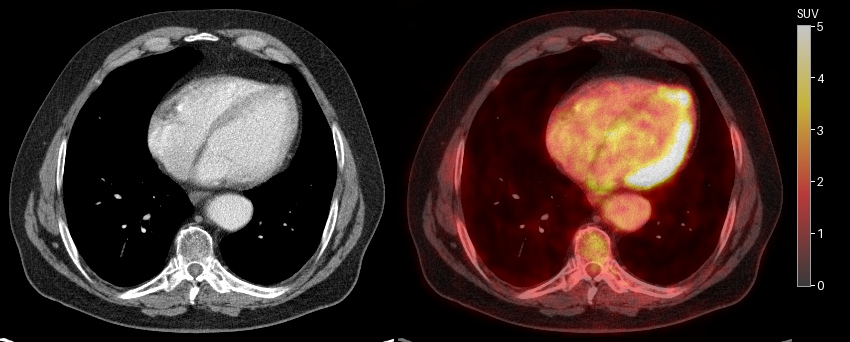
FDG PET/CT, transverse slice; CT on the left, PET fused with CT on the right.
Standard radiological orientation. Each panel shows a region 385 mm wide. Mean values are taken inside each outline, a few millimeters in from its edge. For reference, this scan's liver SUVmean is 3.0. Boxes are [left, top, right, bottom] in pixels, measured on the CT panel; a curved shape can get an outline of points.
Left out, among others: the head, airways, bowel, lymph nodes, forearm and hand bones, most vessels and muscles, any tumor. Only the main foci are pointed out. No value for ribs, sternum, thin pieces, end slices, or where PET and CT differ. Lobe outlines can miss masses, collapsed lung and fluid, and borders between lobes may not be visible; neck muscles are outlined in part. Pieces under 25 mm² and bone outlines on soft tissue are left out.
The slice passes through the chest.
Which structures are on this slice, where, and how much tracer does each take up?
Left lower lobe [222, 157, 335, 283]: SUVmean about 0.6, well below the liver. Right lower lobe, [64, 153, 192, 285], SUVmean about 0.6, well below the liver. Right middle lobe [65, 47, 200, 165]: SUVmean about 0.4, well below the liver. Left upper lobe, outline 275,63 291,66 311,90 331,132 335,157 307,157 292,165 304,129 304,100 293,76, SUVmean about 0.5, well below the liver. Myocardium outline 268,86 288,87 294,93 300,110 297,134 283,163 272,176 261,182 238,182 236,175 260,169 281,145 292,120 289,98 284,94 267,95 240,122 213,137 211,142 205,142 205,133 242,98: SUVmean about 4.2, above the liver. Left atrium [190, 147, 235, 185]: SUVmean about 2.5, below the liver. The right atrium is at [145, 104, 201, 177], SUVmean about 2.4, below the liver. Left ventricle, [208, 95, 291, 174], SUVmean about 2.9, similar to the liver. Right ventricle [175, 75, 267, 136]: SUVmean about 2.1, below the liver. The aorta is at [208, 193, 252, 229], SUVmean about 2.3, below the liver. Left deep back muscles, [199, 286, 246, 308], SUVmean about 1.0. Right deep back muscles [147, 284, 187, 306]: SUVmean about 0.9. Sternum: [189, 33, 215, 40]. The vertebrae (parts of two levels) are at [165, 227, 226, 291] and [190, 286, 198, 299], SUVmean about 2.6. Right ribs at [56, 141, 64, 189] and outline 59,221 66,227 77,250 77,259 81,269 89,279 71,259 62,239 and outline 174,259 176,267 161,288 140,296 121,296 158,277. Left ribs at [333, 126, 343, 168] and outline 335,203 337,204 337,211 335,212 331,236 318,257 322,248 322,233 329,219 330,210 and outline 214,260 229,275 244,283 262,289 284,289 271,297 232,289 212,269.